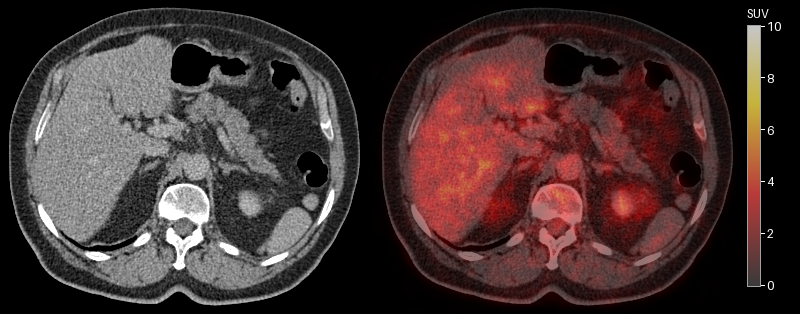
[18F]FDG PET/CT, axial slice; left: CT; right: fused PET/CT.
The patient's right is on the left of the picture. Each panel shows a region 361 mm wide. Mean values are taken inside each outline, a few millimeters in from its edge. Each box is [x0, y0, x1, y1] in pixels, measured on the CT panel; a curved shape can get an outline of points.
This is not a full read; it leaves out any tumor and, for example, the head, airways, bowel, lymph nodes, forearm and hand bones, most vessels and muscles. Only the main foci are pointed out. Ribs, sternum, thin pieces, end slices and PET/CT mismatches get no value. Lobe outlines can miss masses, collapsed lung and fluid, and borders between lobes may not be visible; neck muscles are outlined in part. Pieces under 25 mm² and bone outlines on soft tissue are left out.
The slice passes through the abdomen.
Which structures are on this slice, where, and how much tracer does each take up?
Anatomy and uptake:
- Left adrenal gland: [218, 161, 246, 175]
- Right adrenal gland: [139, 161, 158, 177]
- Left kidney: [239, 193, 260, 214]
- Liver: [36, 35, 174, 240]; SUVmean 2.8
- Right lower lobe: [98, 239, 131, 249]
- Pancreas: outline 204,92 215,98 218,96 245,116 248,132 255,136 261,154 274,164 283,182 275,182 268,175 250,169 230,143 223,123 192,122 187,117 187,107; SUVmean 1.5
- Spleen: [258, 207, 311, 254]
- Stomach: [170, 41, 255, 92]; SUVmean 0.2
- Aorta: [184, 155, 209, 180]; SUVmean 3.1
- Inferior vena cava: [144, 143, 169, 155]; SUVmean 2.4
- Portal and splenic vein: [147, 123, 183, 137] and [218, 127, 235, 158] and [122, 124, 131, 129]; SUVmean 2.0
- Left deep back muscles: [187, 246, 254, 285]; SUVmean 1.1
- Right deep back muscles: [105, 244, 171, 282]; SUVmean 1.2
- Vertebrae (parts of two levels): [159, 184, 209, 223] and [167, 229, 172, 234] and [193, 229, 201, 238] and [167, 235, 198, 269]; SUVmean 3.1
- Right ribs: [35, 110, 46, 143] and [39, 206, 58, 237] and [134, 233, 149, 245] and [85, 252, 109, 260]
- Left ribs: [321, 119, 332, 140] and [318, 190, 332, 225] and [219, 243, 237, 254] and [261, 253, 286, 265]
On PET there is increased uptake at [247, 198, 251, 209], in or next to the left kidney (peak SUV 4.6 in this picture).